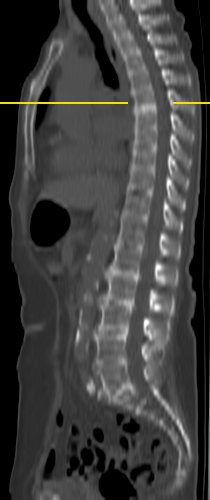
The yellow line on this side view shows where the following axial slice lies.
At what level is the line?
The slice is at T6.
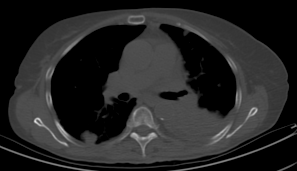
Transverse CT slice, bone window.
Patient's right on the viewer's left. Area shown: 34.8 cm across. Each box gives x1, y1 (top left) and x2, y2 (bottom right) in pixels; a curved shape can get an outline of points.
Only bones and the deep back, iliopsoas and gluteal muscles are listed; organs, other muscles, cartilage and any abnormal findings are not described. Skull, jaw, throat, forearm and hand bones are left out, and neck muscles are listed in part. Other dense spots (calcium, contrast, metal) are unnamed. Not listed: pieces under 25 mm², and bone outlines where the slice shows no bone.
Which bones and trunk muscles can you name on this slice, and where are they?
[{"structure": "T6 vertebra", "location": "x1=131 y1=107 x2=154 y2=128 and x1=131 y1=133 x2=156 y2=155"}, {"structure": "left 3rd rib", "location": "x1=183 y1=25 x2=207 y2=40"}, {"structure": "left 4th rib", "location": "x1=227 y1=57 x2=236 y2=71"}, {"structure": "left 5th rib", "location": "x1=235 y1=89 x2=241 y2=108"}, {"structure": "left 6th rib", "location": "x1=209 y1=124 x2=230 y2=144"}, {"structure": "right 3rd rib", "location": "x1=62 y1=37 x2=81 y2=55"}, {"structure": "right 4th rib", "location": "x1=46 y1=67 x2=52 y2=80"}, {"structure": "right 5th rib", "location": "x1=46 y1=92 x2=51 y2=108"}, {"structure": "right 6th rib", "location": "x1=55 y1=121 x2=74 y2=143"}, {"structure": "right 7th rib", "location": "x1=122 y1=125 x2=130 y2=137"}, {"structure": "sternum", "location": "x1=128 y1=15 x2=144 y2=23"}, {"structure": "left scapula", "location": "x1=226 y1=107 x2=257 y2=137"}, {"structure": "right scapula", "location": "x1=34 y1=117 x2=67 y2=145"}, {"structure": "left deep back muscles", "location": "x1=147 y1=139 x2=174 y2=154"}, {"structure": "right deep back muscles", "location": "x1=116 y1=140 x2=139 y2=153"}]